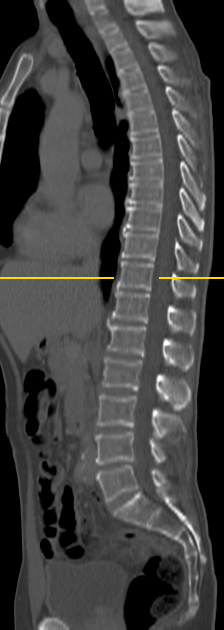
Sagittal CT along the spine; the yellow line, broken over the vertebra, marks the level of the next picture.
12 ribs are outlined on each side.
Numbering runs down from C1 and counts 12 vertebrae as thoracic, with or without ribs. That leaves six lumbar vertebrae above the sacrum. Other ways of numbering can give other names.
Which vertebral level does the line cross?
The line runs through the body of T12.
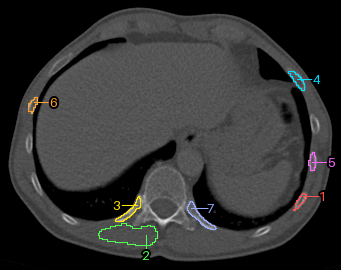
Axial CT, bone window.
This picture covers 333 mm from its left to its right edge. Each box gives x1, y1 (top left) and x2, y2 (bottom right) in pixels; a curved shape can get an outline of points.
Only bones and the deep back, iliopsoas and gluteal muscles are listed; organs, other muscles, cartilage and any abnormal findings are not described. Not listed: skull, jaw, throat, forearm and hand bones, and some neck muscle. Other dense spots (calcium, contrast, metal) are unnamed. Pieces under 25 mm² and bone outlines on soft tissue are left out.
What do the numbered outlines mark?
1: left 10th rib
2: right deep back muscles
3: right 12th rib
4: left 7th rib
5: left 9th rib
6: right 8th rib
7: left 12th rib
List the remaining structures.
T12 vertebra: x1=133 y1=166 x2=195 y2=230
Left 8th rib: x1=310 y1=116 x2=318 y2=133
Left 11th rib: x1=251 y1=226 x2=269 y2=236
Right 7th rib: x1=48 y1=57 x2=67 y2=75
Right 9th rib: x1=27 y1=134 x2=32 y2=153
Right 10th rib: x1=31 y1=174 x2=41 y2=195
Right 11th rib: x1=62 y1=214 x2=78 y2=224
Left deep back muscles: x1=167 y1=228 x2=235 y2=250